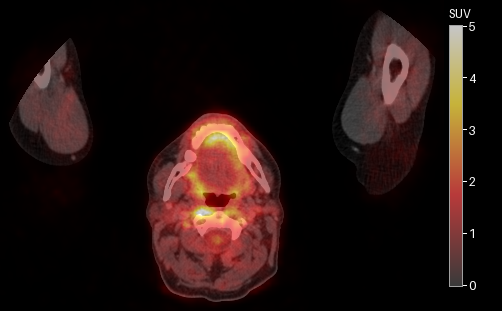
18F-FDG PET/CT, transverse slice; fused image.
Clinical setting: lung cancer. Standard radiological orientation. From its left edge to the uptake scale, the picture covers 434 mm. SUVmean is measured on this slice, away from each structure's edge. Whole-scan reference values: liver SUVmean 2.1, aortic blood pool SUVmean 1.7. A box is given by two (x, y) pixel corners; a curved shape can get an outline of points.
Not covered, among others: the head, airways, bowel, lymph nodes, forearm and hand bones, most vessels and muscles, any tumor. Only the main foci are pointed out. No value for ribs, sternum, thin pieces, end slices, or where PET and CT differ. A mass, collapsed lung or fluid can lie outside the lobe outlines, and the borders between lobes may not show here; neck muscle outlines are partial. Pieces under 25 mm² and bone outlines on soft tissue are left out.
Level of the upper cervical spine.
[{"structure": "left humerus", "location": "(382, 43)-(407, 105)", "uptake": "SUVmean 0.6"}, {"structure": "right humerus", "location": "(35, 66)-(50, 88)"}, {"structure": "cervical vertebra", "location": "(195, 211)-(246, 238)"}]
Focal uptake at the level of the upper neck, right of the midline, next to the spine, at (192, 206)-(215, 217): peak above SUV 5, the top of the scale. Focal uptake at the level of the upper neck, over 4 cm in front of the spine, near the midline, at (204, 131)-(237, 156): peak SUV 4.8 in this picture. Focal uptake at the level of the upper neck, right of the midline, in front of the spine, at (188, 172)-(205, 196): peak SUV 3.7 in this picture. A focus of increased uptake lies at the level of the upper neck, left of the midline, next to the spine, at (224, 210)-(235, 215); peak SUV 3.4 in this picture. A focus of increased uptake lies at the level of the upper neck, left of the midline, in front of the spine, at (232, 189)-(238, 195); peak SUV 3.2 in this picture. At the edge of a vertebra, degenerative change or muscle can take up FDG; infection, inflammation or a tumor can look the same.